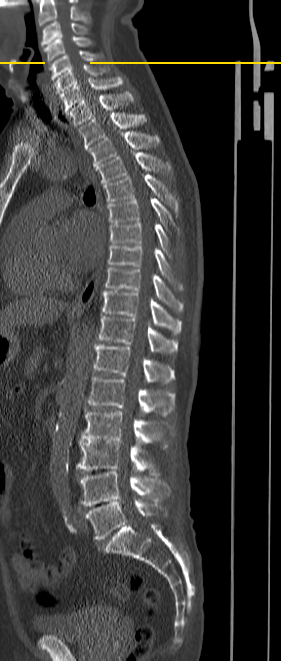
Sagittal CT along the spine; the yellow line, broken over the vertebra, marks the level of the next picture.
The line crosses the C5 vertebral body.
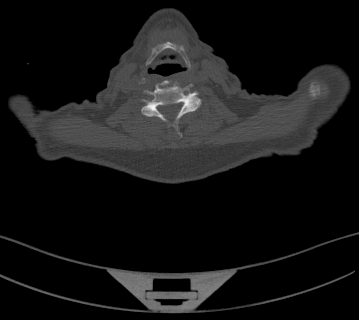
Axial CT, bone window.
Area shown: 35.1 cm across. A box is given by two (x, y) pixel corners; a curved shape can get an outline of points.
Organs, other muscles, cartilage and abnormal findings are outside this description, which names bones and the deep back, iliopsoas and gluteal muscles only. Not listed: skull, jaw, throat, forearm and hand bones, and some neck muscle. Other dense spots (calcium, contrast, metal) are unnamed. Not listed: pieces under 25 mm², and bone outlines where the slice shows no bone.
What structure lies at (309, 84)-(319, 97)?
Left clavicle.
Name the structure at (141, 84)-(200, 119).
C5.
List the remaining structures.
Left paraspinal muscles (part): (184, 117)-(206, 140)
Right paraspinal muscles (part): (143, 127)-(159, 139)